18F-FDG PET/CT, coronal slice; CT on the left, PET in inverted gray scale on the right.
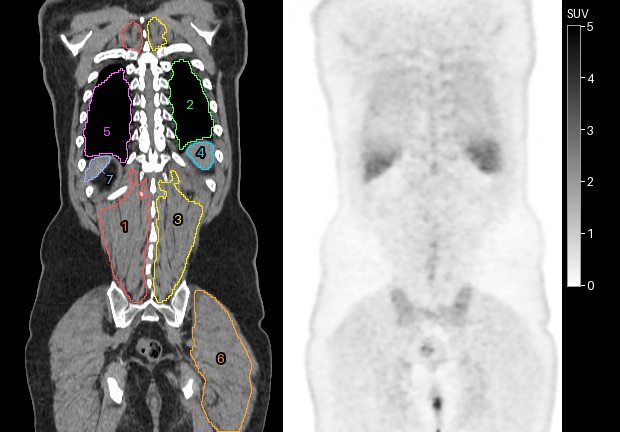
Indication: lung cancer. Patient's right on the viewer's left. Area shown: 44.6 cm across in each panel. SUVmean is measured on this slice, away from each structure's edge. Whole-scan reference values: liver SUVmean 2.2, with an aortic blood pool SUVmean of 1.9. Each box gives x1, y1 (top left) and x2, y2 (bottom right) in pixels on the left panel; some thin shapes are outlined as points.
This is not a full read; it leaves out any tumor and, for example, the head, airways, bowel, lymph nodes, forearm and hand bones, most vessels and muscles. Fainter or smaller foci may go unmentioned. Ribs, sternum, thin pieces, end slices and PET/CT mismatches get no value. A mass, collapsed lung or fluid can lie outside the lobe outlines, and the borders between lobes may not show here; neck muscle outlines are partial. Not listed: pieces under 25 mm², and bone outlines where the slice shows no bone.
The plane lies in the back part of the trunk.
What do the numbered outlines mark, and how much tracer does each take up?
1: right paraspinal muscles, mean SUV 0.6
2: lower lobe of the left lung, mean SUV 1.1, below the liver
3: left paraspinal muscles, mean SUV 0.6
4: spleen, mean SUV 2.5, similar to the liver
5: lower lobe of the right lung, mean SUV 1.0, below the liver
6: left gluteus maximus, mean SUV 0.6
7: liver
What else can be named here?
Upper lobe of the right lung: x1=96 y1=65 x2=120 y2=85
Right gluteus maximus: x1=52 y1=287 x2=107 y2=431; mean SUV 0.6
Left iliac bone: x1=171 y1=282 x2=188 y2=324; mean SUV 1.6
Left ischium: x1=183 y1=378 x2=191 y2=398
Right iliac bone: x1=107 y1=282 x2=126 y2=326; mean SUV 1.4
Right ischium: x1=107 y1=378 x2=121 y2=401; mean SUV 0.9
Sacrum: outline 151,294 155,304 164,304 174,311 177,326 167,323 163,313 150,302 143,309 137,310 129,323 121,326 123,313 128,309 129,304 139,306 150,299 and x1=141 y1=311 x2=157 y2=319; mean SUV 1.3
Left scapula: outline 192,24 200,31 211,33 209,43 206,41 204,37 198,34
Right scapula: outline 89,33 89,36 86,38 84,43 81,45 76,53 73,53 70,47 62,39 62,37 64,37 68,45 80,44
Vertebrae (parts of 16 levels): x1=140 y1=17 x2=142 y2=22 and x1=143 y1=31 x2=145 y2=37 and x1=143 y1=42 x2=149 y2=50 and x1=156 y1=47 x2=165 y2=57 and x1=128 y1=49 x2=156 y2=65 and x1=134 y1=65 x2=144 y2=74 and x1=151 y1=65 x2=161 y2=74 and x1=139 y1=77 x2=143 y2=90 and x1=153 y1=77 x2=158 y2=90 and x1=154 y1=94 x2=158 y2=106 and x1=140 y1=96 x2=144 y2=107 and x1=154 y1=110 x2=163 y2=130 and x1=140 y1=112 x2=145 y2=125 and x1=139 y1=128 x2=148 y2=151 and x1=154 y1=129 x2=164 y2=149 and x1=136 y1=152 x2=169 y2=170 and x1=140 y1=171 x2=142 y2=179 and x1=162 y1=173 x2=166 y2=179 and x1=150 y1=178 x2=155 y2=191 and x1=151 y1=203 x2=153 y2=216 and x1=150 y1=224 x2=155 y2=240 and x1=148 y1=245 x2=152 y2=258 and x1=146 y1=264 x2=149 y2=274 and x1=147 y1=280 x2=150 y2=286; mean SUV 1.0
Right ribs: x1=94 y1=49 x2=127 y2=62 and x1=126 y1=65 x2=134 y2=72 and x1=88 y1=72 x2=96 y2=83 and x1=130 y1=79 x2=138 y2=88 and x1=83 y1=91 x2=89 y2=102 and x1=132 y1=94 x2=139 y2=104 and x1=134 y1=110 x2=138 y2=120 and x1=79 y1=112 x2=85 y2=123 and x1=132 y1=129 x2=137 y2=139 and x1=76 y1=136 x2=83 y2=146 and x1=128 y1=154 x2=135 y2=163 and x1=78 y1=159 x2=84 y2=170 and x1=86 y1=187 x2=91 y2=197 and x1=107 y1=187 x2=125 y2=198
Left ribs: x1=166 y1=44 x2=191 y2=53 and x1=192 y1=59 x2=203 y2=69 and x1=160 y1=61 x2=169 y2=71 and x1=159 y1=77 x2=167 y2=88 and x1=203 y1=79 x2=210 y2=88 and x1=160 y1=93 x2=167 y2=104 and x1=209 y1=101 x2=216 y2=113 and x1=162 y1=110 x2=170 y2=120 and x1=214 y1=126 x2=221 y2=135 and x1=165 y1=128 x2=173 y2=137 and x1=215 y1=150 x2=221 y2=162 and x1=172 y1=154 x2=183 y2=165 and x1=206 y1=180 x2=215 y2=191